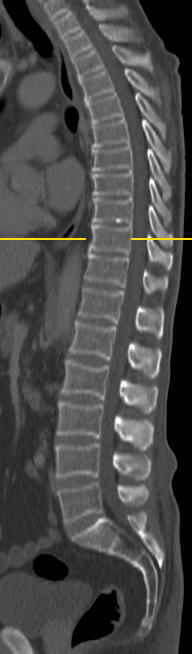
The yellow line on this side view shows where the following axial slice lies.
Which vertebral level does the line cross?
The line crosses the T10 vertebral body.
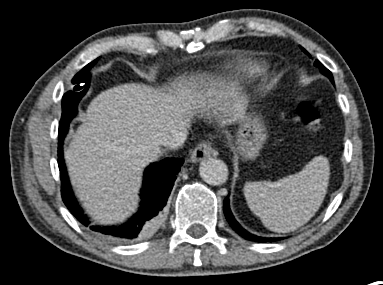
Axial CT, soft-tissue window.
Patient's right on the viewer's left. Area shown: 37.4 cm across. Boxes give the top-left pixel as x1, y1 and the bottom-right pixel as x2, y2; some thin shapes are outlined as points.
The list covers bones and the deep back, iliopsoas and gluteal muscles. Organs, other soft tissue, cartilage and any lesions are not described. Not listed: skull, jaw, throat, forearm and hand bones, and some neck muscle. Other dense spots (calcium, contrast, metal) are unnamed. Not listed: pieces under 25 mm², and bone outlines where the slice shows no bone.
Part of T9: x1=194 y1=250 x2=200 y2=264. T10 vertebra at x1=170 y1=184 x2=226 y2=253. Left 6th rib: x1=318 y1=54 x2=337 y2=72. Left 7th rib at x1=339 y1=94 x2=347 y2=112. Left 8th rib at x1=345 y1=140 x2=350 y2=161. The left 9th rib is at x1=322 y1=194 x2=341 y2=221. The left 10th rib is at x1=250 y1=244 x2=281 y2=252. Right 6th rib: x1=53 y1=82 x2=63 y2=101. Right 7th rib at x1=51 y1=120 x2=56 y2=138. Right 8th rib: x1=51 y1=159 x2=58 y2=179. Right 9th rib at x1=62 y1=208 x2=81 y2=232. The right 10th rib is at x1=114 y1=242 x2=149 y2=253. Sternum at x1=185 y1=41 x2=203 y2=51. Left deep back muscles: x1=202 y1=247 x2=255 y2=266. The right deep back muscles are at x1=138 y1=245 x2=192 y2=264.